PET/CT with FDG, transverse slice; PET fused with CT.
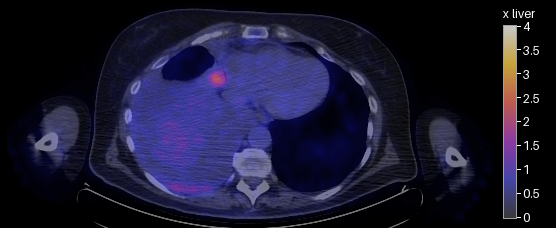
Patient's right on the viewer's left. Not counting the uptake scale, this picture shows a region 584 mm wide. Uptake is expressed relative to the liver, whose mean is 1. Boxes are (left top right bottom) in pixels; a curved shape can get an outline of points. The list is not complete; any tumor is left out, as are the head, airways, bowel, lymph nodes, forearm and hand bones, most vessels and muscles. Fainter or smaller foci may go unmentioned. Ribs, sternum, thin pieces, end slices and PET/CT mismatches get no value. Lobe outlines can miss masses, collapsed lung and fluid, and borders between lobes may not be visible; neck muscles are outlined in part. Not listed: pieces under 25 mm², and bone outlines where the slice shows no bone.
Thoracic level.
[{"structure": "lower lobe of the left lung", "location": "(270 79 369 191)", "uptake": "about 0.2 x liver"}, {"structure": "middle lobe of the right lung", "location": "(165 47 212 76)", "uptake": "about 0.3 x liver"}, {"structure": "upper lobe of the left lung", "location": "outline 312,49 321,58 349,74 352,80 329,94 330,70"}, {"structure": "heart muscle", "location": "outline 301,58 312,59 324,67 329,76 328,90 322,101 308,113 291,119 280,118 270,110 268,102 280,111 297,111 310,104 322,88 321,73 311,64 301,63 265,93 264,84 272,75 288,63"}, {"structure": "right atrium", "location": "(223 55 261 97)", "uptake": "about 0.6 x liver"}, {"structure": "left ventricle", "location": "(267 64 322 111)", "uptake": "about 0.6 x liver"}, {"structure": "right ventricle", "location": "(245 46 300 85)", "uptake": "about 0.6 x liver"}, {"structure": "aorta", "location": "(248 126 271 148)", "uptake": "about 0.7 x liver"}, {"structure": "IVC", "location": "(222 90 246 107)"}, {"structure": "left paraspinal muscles", "location": "(257 193 299 208)", "uptake": "about 0.3 x liver"}, {"structure": "right paraspinal muscles", "location": "(207 192 248 209)", "uptake": "about 0.4 x liver"}, {"structure": "left humerus", "location": "(446 147 465 165)", "uptake": "about 0.2 x liver"}, {"structure": "right humerus", "location": "(36 132 57 150)", "uptake": "about 0.3 x liver"}, {"structure": "sternum", "location": "(243 26 268 38)"}, {"structure": "vertebrae (parts of two levels)", "location": "(237 149 268 166) and (238 166 269 176) and (238 181 247 187) and (258 182 266 187) and (237 186 268 203)"}, {"structure": "right ribs", "location": "(152 57 166 68) and (131 81 139 94) and (125 109 130 122) and (127 136 133 151) and (144 173 172 194) and (229 173 235 180)"}, {"structure": "left ribs", "location": "(321 51 334 61) and (351 72 364 85) and (368 97 376 112) and (368 123 371 137) and (361 148 370 166) and (312 186 340 199)"}]
There is a focus of increased uptake in the chest, right of the midline, next to the right atrium (up to 2.3 x liver), at (209 72 221 85).